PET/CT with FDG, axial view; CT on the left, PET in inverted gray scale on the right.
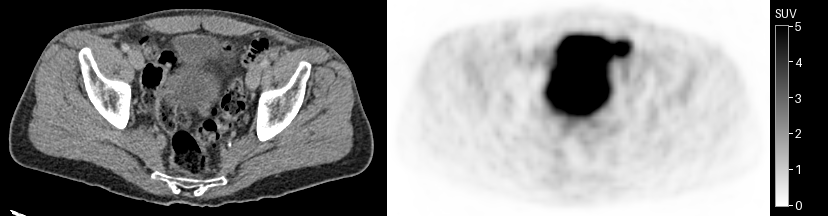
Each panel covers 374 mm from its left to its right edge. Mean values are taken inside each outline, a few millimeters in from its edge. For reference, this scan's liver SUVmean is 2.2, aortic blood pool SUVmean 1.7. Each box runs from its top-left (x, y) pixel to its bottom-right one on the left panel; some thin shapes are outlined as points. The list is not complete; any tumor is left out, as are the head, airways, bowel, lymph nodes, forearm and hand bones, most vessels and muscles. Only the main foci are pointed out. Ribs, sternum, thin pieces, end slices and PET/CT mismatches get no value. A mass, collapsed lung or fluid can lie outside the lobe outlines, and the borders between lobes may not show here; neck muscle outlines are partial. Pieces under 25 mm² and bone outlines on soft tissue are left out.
Pelvic level.
Bladder at (193, 84) to (215, 94). Left external iliac artery at (260, 56) to (270, 68). The right external iliac artery is at (122, 43) to (130, 51). The left external iliac vein is at (246, 64) to (261, 88), mean SUV 1.3, below the liver. The right external iliac vein is at (129, 49) to (144, 68). The left gluteus maximus is at outline (346, 133) (347, 148) (335, 159) (283, 169) (242, 189) (231, 186) (246, 164) (266, 153) (282, 147) (331, 140), mean SUV 0.5. Right gluteus maximus outline (37, 118) (69, 135) (128, 153) (147, 172) (151, 185) (137, 185) (119, 172) (88, 160) (45, 151) (32, 136): mean SUV 0.5. The left gluteus medius is at (282, 78) to (348, 146), mean SUV 0.6. The right gluteus medius is at (37, 61) to (85, 131), mean SUV 0.5. The left gluteus minimus is at outline (319, 70) (327, 70) (331, 75) (321, 106) (298, 128) (283, 134) (308, 103) (312, 80), mean SUV 0.5. The right gluteus minimus is at outline (63, 52) (73, 56) (79, 88) (102, 120) (75, 108) (66, 95) (58, 63), mean SUV 0.7. The left iliopsoas muscle is at (262, 47) to (321, 88), mean SUV 0.9. Right iliopsoas muscle (72, 33) to (131, 80): mean SUV 0.9. Left iliac bone (257, 61) to (310, 140): mean SUV 1.0. Right iliac bone, (78, 49) to (130, 128), mean SUV 0.9. Sacrum outline (154, 172) (188, 180) (205, 181) (224, 177) (225, 183) (208, 186) (195, 196) (191, 186) (180, 186) (178, 192) (172, 191) (165, 180) (152, 177): mean SUV 0.7.
Increased uptake in or close to the bladder lies at (159, 35) to (242, 116); peak above the display maximum of SUV 5.